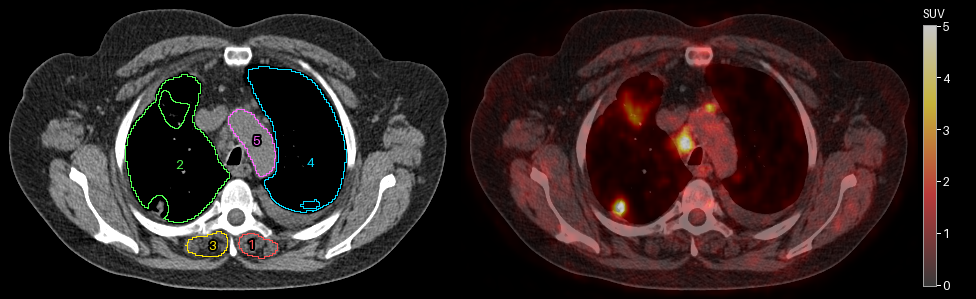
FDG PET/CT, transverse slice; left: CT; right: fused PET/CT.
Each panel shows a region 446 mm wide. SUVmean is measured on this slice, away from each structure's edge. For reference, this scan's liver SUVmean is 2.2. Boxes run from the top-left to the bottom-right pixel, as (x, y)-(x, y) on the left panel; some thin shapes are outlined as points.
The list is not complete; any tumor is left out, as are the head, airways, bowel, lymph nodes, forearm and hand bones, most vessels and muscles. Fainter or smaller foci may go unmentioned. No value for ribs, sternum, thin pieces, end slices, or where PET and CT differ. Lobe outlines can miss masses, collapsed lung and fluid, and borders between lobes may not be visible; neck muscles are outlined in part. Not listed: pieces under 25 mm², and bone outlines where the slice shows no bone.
The slice passes through the chest.
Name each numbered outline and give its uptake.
1: left paraspinal muscles, mean SUV 0.5
2: upper lobe of the right lung, mean SUV 0.5, well below the liver
3: right paraspinal muscles, mean SUV 0.4
4: upper lobe of the left lung, mean SUV 0.4, well below the liver
5: aorta, mean SUV 1.2, below the liver
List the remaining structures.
Lower lobe of the left lung: (301, 200)-(318, 207)
Left scapula: outline (387, 175) (392, 175) (395, 182) (382, 192) (372, 217) (351, 239) (348, 249) (328, 256) (332, 248) (349, 237) (369, 217) (378, 199) (381, 180)
Right scapula: outline (73, 168) (85, 176) (88, 198) (98, 215) (114, 230) (131, 239) (136, 251) (120, 242) (106, 242) (96, 237) (100, 226) (81, 186) (70, 177); mean SUV 0.8
Sternum: (225, 46)-(251, 64)
Vertebrae (parts of two levels): outline (236, 180) (251, 191) (251, 216) (271, 231) (269, 235) (264, 236) (254, 228) (233, 233) (223, 227) (202, 233) (205, 223) (222, 215) (224, 189) and (230, 239)-(235, 253); mean SUV 1.4
Right ribs: outline (138, 100) (127, 128) (123, 161) (119, 167) (116, 158) (119, 129) and outline (217, 202) (219, 211) (209, 217) (199, 230) (181, 235) (153, 232) (142, 224) (133, 210) (150, 222) (180, 228) (204, 216)
Left ribs: outline (313, 72) (331, 89) (351, 126) (354, 137) (354, 162) (351, 165) (338, 108) (330, 92) and outline (335, 214) (337, 214) (337, 218) (318, 235) (304, 239) (293, 236) (328, 220)
Focal uptake in the right lung field, in or next to the upper lobe of the right lung, at (152, 200)-(164, 214): peak above the display maximum of SUV 5. There is a focus of increased uptake in the chest, near the midline, next to the upper lobe of the right lung (peak above the display maximum of SUV 5), at (216, 131)-(230, 151).